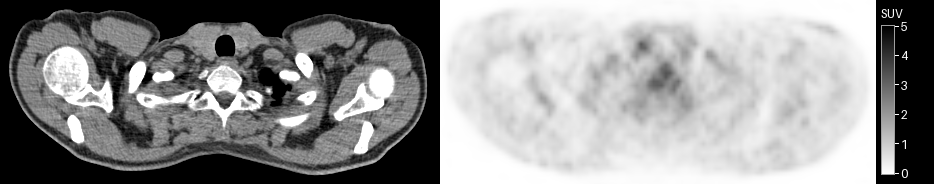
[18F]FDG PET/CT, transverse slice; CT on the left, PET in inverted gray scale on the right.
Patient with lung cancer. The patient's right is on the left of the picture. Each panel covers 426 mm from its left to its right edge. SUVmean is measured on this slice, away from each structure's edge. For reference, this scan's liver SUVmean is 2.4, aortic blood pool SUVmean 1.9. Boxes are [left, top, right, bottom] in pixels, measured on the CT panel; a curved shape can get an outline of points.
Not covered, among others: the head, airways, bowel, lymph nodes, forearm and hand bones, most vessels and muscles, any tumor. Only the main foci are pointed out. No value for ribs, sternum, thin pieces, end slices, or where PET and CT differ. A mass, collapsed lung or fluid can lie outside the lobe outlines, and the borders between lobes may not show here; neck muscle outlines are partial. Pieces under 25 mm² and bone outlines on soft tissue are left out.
The slice passes through the thoracic inlet.
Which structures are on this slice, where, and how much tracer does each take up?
[{"structure": "left upper lobe", "location": "[262, 72, 289, 102]"}, {"structure": "left thyroid lobe", "location": "[231, 34, 247, 50]"}, {"structure": "right thyroid lobe", "location": "[197, 33, 217, 59]", "uptake": "SUVmean about 2.3, similar to the liver"}, {"structure": "left deep back muscles", "location": "[230, 112, 261, 137]", "uptake": "SUVmean about 1.0"}, {"structure": "right deep back muscles", "location": "[185, 110, 220, 136]", "uptake": "SUVmean about 1.0"}, {"structure": "left clavicle", "location": "[295, 53, 311, 74]"}, {"structure": "right clavicle", "location": "[128, 62, 144, 94]"}, {"structure": "left humerus", "location": "[366, 68, 394, 99]", "uptake": "SUVmean about 0.6"}, {"structure": "right humerus", "location": "[43, 47, 88, 97]", "uptake": "SUVmean about 0.4"}, {"structure": "left scapula", "location": "outline 364,82 384,100 380,107 366,113 364,117 373,131 366,150 357,153 354,148 361,133 361,121 355,116 340,120 334,114 340,106 353,99", "uptake": "SUVmean about 1.0"}, {"structure": "right scapula", "location": "[64, 82, 111, 111] and [67, 115, 83, 142]", "uptake": "SUVmean about 0.9"}, {"structure": "vertebrae (parts of two levels)", "location": "[207, 66, 241, 91] and outline 205,92 209,92 224,110 238,94 257,104 257,108 253,111 231,109 224,123 213,108 190,108 190,104", "uptake": "SUVmean about 2.6"}, {"structure": "right ribs", "location": "[153, 72, 173, 80] and [137, 91, 199, 106]"}, {"structure": "left ribs", "location": "[279, 72, 298, 79] and [247, 91, 261, 103] and [298, 92, 315, 103] and [281, 115, 306, 125]"}]